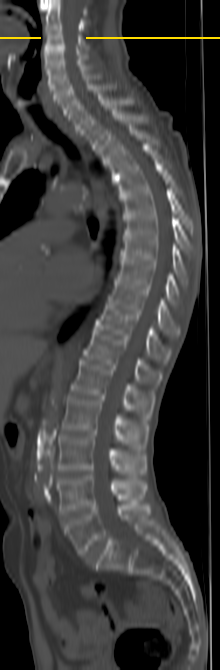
Sagittal CT along the spine; the yellow line, broken over the vertebra, marks the level of the next picture.
The line crosses the C3 vertebral body.
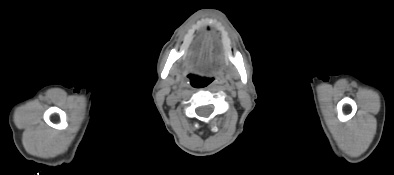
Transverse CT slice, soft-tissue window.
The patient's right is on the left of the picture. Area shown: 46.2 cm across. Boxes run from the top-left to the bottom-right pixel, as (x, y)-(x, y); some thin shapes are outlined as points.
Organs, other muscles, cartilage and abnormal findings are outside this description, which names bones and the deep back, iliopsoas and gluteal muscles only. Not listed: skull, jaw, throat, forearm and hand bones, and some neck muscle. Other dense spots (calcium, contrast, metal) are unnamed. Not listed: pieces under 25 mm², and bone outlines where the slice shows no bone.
Structures:
C3 vertebra: (183, 91)-(227, 122)
Left humerus: (338, 98)-(356, 120)
Right humerus: (44, 107)-(66, 129)